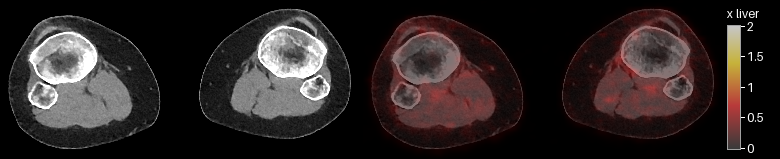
FDG PET/CT, transverse slice; left: CT; right: fused PET/CT.
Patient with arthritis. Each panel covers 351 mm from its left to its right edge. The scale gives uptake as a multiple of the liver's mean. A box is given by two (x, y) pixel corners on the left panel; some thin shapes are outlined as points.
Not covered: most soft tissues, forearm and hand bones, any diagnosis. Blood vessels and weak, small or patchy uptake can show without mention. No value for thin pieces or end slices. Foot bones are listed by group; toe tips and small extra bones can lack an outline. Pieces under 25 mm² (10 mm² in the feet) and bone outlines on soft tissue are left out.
At or near the knees.
Anatomy and uptake:
- Left fibula: (301, 75)-(329, 99); mean uptake 0.1 times the liver's
- Right fibula: (29, 83)-(58, 108); mean uptake 0.1 times the liver's
- Left tibia: (258, 26)-(326, 79); mean uptake 0.1 times the liver's
- Right tibia: (29, 31)-(96, 85); mean uptake 0.1 times the liver's